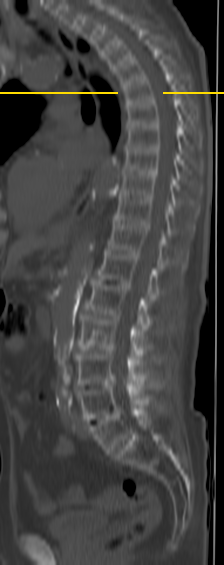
Sagittal CT along the spine; the yellow line, broken over the vertebra, marks the level of the next picture.
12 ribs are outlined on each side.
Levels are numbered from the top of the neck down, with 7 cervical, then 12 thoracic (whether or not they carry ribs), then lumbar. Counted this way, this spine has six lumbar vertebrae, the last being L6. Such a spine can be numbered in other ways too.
Level: T6.
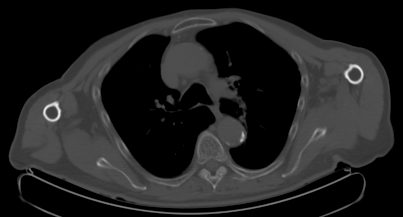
Axial CT, bone window.
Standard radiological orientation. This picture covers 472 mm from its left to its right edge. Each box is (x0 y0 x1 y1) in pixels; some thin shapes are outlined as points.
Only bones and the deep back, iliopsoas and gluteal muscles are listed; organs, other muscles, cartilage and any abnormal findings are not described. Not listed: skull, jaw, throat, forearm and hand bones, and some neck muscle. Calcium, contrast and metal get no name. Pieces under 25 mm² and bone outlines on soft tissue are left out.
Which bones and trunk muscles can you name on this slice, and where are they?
[{"structure": "T6 vertebra", "location": "(197 133 225 163) and (200 171 225 187)"}, {"structure": "part of T7", "location": "(216 167 225 174) and (201 169 209 175) and (235 176 242 179)"}, {"structure": "left 2nd rib", "location": "(246 20 263 32)"}, {"structure": "left 3rd rib", "location": "(291 52 301 63)"}, {"structure": "left 4th rib", "location": "(302 76 307 86)"}, {"structure": "left 5th rib", "location": "(297 98 303 110)"}, {"structure": "left 6th rib", "location": "(289 124 297 140)"}, {"structure": "left 7th rib", "location": "outline 227,160 245,171 258,171 276,161 281,163 263,175 245,177 234,171 227,164"}, {"structure": "right 2nd rib", "location": "(129 34 143 48)"}, {"structure": "right 3rd rib", "location": "(99 65 108 76)"}, {"structure": "right 4th rib", "location": "(93 88 99 101)"}, {"structure": "right 5th rib", "location": "(102 112 109 126)"}, {"structure": "right 6th rib", "location": "(117 140 129 159)"}, {"structure": "right 7th rib", "location": "outline 194,168 195,170 187,178 174,186 154,181 151,177 160,180 176,180 179,177 186,175"}, {"structure": "sternum", "location": "(173 17 215 32)"}, {"structure": "left humerus", "location": "(344 63 363 84)"}, {"structure": "right humerus", "location": "(43 101 60 122)"}, {"structure": "left scapula", "location": "outline 317,127 325,129 323,135 312,140 305,147 295,169 284,176 283,174 290,171 294,166 300,152"}, {"structure": "right scapula", "location": "outline 101,157 105,158 113,166 122,171 135,185 144,186 145,188 136,188 120,171 114,168 99,166 97,160"}, {"structure": "left deep back muscles", "location": "(218 177 244 191)"}, {"structure": "right deep back muscles", "location": "(185 179 210 193)"}]